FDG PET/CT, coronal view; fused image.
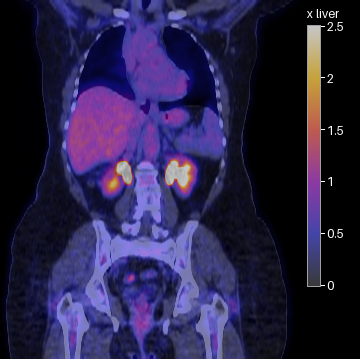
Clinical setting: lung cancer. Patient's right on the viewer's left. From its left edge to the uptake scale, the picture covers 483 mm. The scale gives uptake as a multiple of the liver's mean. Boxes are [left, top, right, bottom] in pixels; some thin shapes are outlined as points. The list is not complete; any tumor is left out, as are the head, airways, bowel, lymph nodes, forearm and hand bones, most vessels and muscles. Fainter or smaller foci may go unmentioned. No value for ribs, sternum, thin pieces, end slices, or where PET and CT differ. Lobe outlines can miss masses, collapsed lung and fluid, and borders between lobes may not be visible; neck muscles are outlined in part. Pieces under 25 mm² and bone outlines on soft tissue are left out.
The plane lies in the middle of the trunk.
On this slice:
Left adrenal gland: [163, 140, 169, 149]
Left kidney: [167, 156, 196, 199]; mean uptake 1.7 times the liver's
Right kidney: [102, 172, 124, 199]; mean uptake 1.5 times the liver's
Liver: [67, 87, 135, 174] and [139, 112, 145, 124]; here 1.0 times the whole liver's mean
Left lower lobe: [160, 91, 217, 111]
Right lower lobe: [78, 81, 132, 96] and [142, 103, 149, 111]
Right middle lobe: [79, 62, 126, 83]; mean uptake 0.3 times the liver's
Left upper lobe: [164, 28, 214, 93]; mean uptake 0.3 times the liver's
Right upper lobe: [86, 28, 124, 61]; mean uptake 0.3 times the liver's
Spleen: [175, 109, 222, 158]; mean uptake 0.6 times the liver's
Stomach: [156, 109, 189, 127]; mean uptake 0.9 times the liver's
Left thyroid lobe: [148, 0, 158, 11]
Right thyroid lobe: [132, 0, 141, 11]
Myocardium: [162, 69, 187, 99]
Left atrium: [136, 66, 167, 96]; mean uptake 0.7 times the liver's
Left ventricle: [164, 75, 176, 93]
Aorta: [142, 128, 159, 158] and [133, 31, 155, 55]; mean uptake 0.8 times the liver's
Inferior vena cava: [125, 94, 145, 152]; mean uptake 0.7 times the liver's
Pulmonary artery: [141, 50, 161, 61]; mean uptake 0.7 times the liver's
Left gluteus medius: [193, 225, 233, 296]; mean uptake 0.3 times the liver's
Right gluteus medius: [52, 222, 94, 302]; mean uptake 0.3 times the liver's
Left gluteus minimus: [197, 275, 209, 292]
Right gluteus minimus: outline 90,262 92,265 92,271 90,272 87,283 83,289 79,290 79,292 72,292 72,290 75,290 80,281 83,281 88,274
Left psoas: [160, 178, 176, 224]; mean uptake 0.2 times the liver's
Right psoas: [116, 181, 132, 218]; mean uptake 0.3 times the liver's
Left ilium and acetabulum: [173, 222, 198, 314]; mean uptake 0.4 times the liver's
Left inferior pubic (ischiopubic) ramus and ischium: [162, 318, 169, 333]
Right ilium and acetabulum: [86, 219, 110, 314]; mean uptake 0.5 times the liver's
Right inferior pubic (ischiopubic) ramus and ischium: [112, 318, 118, 330]
Sacrum: [111, 237, 176, 264]; mean uptake 0.6 times the liver's
Left clavicle: [169, 12, 184, 18]
Right clavicle: [114, 9, 127, 18]
Left femur: [191, 297, 227, 358]; mean uptake 0.4 times the liver's
Right femur: [57, 293, 87, 358]; mean uptake 0.5 times the liver's
Vertebrae (parts of five levels): [137, 162, 152, 168] and [134, 172, 159, 189] and [136, 190, 159, 208] and [133, 209, 141, 218] and [151, 209, 159, 221] and [122, 222, 138, 233] and [152, 228, 167, 236] and [139, 237, 148, 239]; mean uptake 0.6 times the liver's
Right ribs: [114, 22, 122, 27] and [96, 34, 99, 40] and [84, 50, 88, 58] and [80, 66, 83, 71] and [75, 78, 77, 83] and [73, 91, 77, 96] and [72, 103, 74, 111] and [65, 122, 67, 127] and [63, 140, 65, 149] and [67, 165, 69, 171]
Left ribs: [171, 25, 179, 27] and [191, 34, 195, 43] and [205, 50, 208, 58] and [210, 66, 212, 71] and [215, 78, 217, 86] and [216, 91, 219, 96] and [218, 103, 221, 111] and [220, 119, 222, 127] and [223, 137, 225, 146] and [221, 159, 223, 168]
Increased uptake in or close to the left kidney lies at [166, 159, 189, 186]; peak above 2.5 times the liver's mean, the top of the scale. Increased uptake in or close to the right kidney lies at [111, 181, 115, 186] and [116, 162, 131, 183]; highest among them: peak above 2.5 times the liver's mean, the top of the scale.